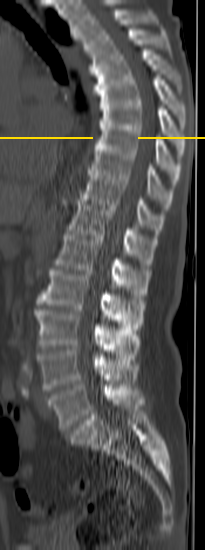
The yellow line on this side view shows where the following axial slice lies.
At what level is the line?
The slice is at T9.
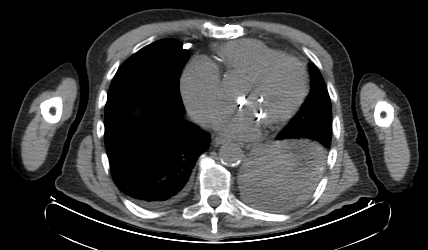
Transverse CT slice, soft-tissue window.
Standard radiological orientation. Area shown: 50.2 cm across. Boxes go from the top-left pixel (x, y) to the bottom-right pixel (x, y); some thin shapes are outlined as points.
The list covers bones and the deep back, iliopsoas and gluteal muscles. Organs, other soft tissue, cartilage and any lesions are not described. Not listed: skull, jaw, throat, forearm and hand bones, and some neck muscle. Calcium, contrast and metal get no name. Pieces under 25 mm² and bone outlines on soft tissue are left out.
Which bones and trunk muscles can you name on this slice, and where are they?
Part of T8: (211, 216) to (217, 231). The T9 vertebra is at (183, 160) to (241, 218). The left 4th rib is at (305, 50) to (321, 68). The left 5th rib is at (328, 84) to (336, 101). Left 6th rib at (333, 118) to (339, 137). The left 7th rib is at (328, 150) to (335, 168). The left 8th rib is at (311, 180) to (325, 204). Left 9th rib at outline (230, 196) (250, 209) (285, 218) (268, 220) (245, 214) (230, 201). Right 4th rib at (133, 38) to (151, 52). Right 5th rib: (107, 63) to (117, 79). Right 6th rib at (98, 92) to (106, 107). Right 7th rib at (97, 122) to (103, 137). Right 8th rib at (102, 155) to (108, 174). Right 9th rib: (125, 201) to (159, 217). Sternum: (212, 24) to (242, 38). Left humerus: (374, 101) to (392, 125). The right humerus is at (41, 96) to (62, 122). Left deep back muscles at (219, 216) to (253, 230). Right deep back muscles: (171, 215) to (209, 232).